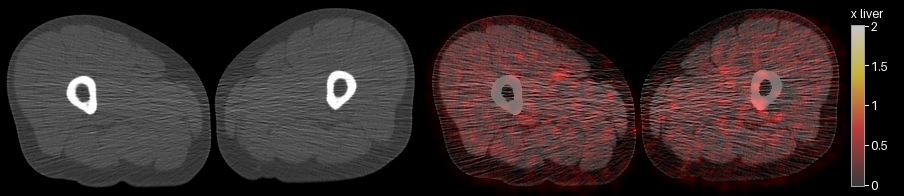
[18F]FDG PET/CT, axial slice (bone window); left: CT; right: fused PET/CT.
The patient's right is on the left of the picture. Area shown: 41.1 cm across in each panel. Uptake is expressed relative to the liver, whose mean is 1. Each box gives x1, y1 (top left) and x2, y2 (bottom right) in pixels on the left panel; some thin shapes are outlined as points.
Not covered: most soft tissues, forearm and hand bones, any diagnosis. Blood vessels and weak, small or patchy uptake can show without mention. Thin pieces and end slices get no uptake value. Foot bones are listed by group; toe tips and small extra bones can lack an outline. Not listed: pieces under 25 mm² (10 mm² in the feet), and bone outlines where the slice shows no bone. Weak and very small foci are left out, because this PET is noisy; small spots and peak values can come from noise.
Thighs.
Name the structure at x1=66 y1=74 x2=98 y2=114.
Right femur, mean uptake 0.1 times the liver's.
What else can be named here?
Left femur: x1=325 y1=69 x2=357 y2=109; mean uptake 0.2 times the liver's